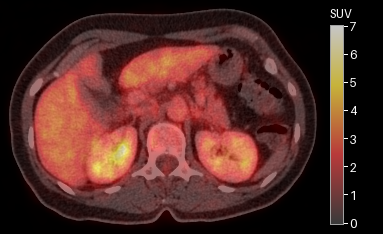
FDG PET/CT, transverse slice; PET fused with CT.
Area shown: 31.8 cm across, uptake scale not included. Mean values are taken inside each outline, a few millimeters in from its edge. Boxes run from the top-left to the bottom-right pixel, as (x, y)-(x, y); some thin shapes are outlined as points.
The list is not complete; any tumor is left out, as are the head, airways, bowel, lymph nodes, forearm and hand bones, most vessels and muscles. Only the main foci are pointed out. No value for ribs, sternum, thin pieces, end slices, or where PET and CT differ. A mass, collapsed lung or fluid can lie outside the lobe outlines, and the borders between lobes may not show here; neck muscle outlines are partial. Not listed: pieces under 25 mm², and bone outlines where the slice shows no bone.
The slice passes through the abdomen.
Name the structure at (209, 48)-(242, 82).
Stomach, SUVmean 0.9.
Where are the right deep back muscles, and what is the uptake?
At (100, 180)-(162, 209); SUVmean 0.6.
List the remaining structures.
Left deep back muscles: (173, 177)-(231, 209); SUVmean 0.7
Right ribs: (30, 79)-(42, 93) and (29, 126)-(32, 145) and (58, 182)-(72, 193) and (106, 187)-(119, 192)
Left kidney: (195, 131)-(257, 181); SUVmean 3.1
Left adrenal gland: (193, 108)-(211, 121)
Vertebra: (132, 122)-(202, 179); SUVmean 2.2
Spleen: (257, 145)-(286, 176)
Gallbladder: (95, 91)-(109, 109)
Inferior vena cava: (130, 106)-(146, 115)
Aorta: (166, 99)-(186, 119); SUVmean 2.5
Liver: (35, 53)-(109, 186) and (120, 45)-(220, 87); SUVmean 2.9
Right kidney: (86, 125)-(135, 182); SUVmean 3.9
Portal and splenic vein: (127, 90)-(145, 104) and (195, 93)-(205, 105)
Left ribs: (266, 62)-(276, 73) and (289, 82)-(294, 93) and (295, 123)-(299, 141) and (261, 173)-(276, 186) and (220, 187)-(232, 190)
Pancreas: (193, 80)-(229, 127); SUVmean 1.9
On PET there is increased uptake at (94, 163)-(100, 171) and (109, 142)-(128, 163), in or next to the right kidney (brightest of these: peak SUV 6.3 in this picture).